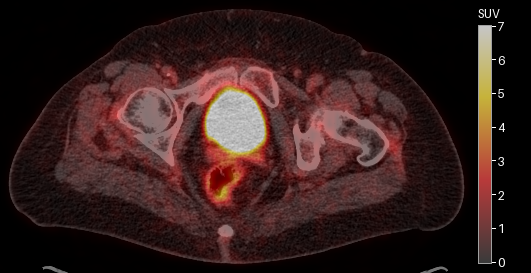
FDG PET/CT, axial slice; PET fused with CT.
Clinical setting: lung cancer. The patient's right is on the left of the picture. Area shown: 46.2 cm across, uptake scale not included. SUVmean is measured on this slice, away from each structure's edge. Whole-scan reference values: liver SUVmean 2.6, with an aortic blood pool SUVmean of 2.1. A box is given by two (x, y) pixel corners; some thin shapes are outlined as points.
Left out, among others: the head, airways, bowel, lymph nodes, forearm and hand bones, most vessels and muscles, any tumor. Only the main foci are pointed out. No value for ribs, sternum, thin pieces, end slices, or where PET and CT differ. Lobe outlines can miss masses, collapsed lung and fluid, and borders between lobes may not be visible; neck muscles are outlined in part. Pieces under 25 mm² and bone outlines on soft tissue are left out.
Pelvis.
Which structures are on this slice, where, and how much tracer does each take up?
Outlined structures:
- Bladder: (205, 88)-(265, 146); peak above the display maximum of SUV 7
- Left femoral artery: (313, 75)-(323, 85)
- Right femoral artery: (162, 66)-(170, 75)
- Left femoral vein: (307, 78)-(315, 88)
- Right femoral vein: (170, 72)-(177, 80)
- Left gluteus maximus: (250, 161)-(401, 235); mean SUV 0.6
- Right gluteus maximus: outline (77, 153) (164, 182) (197, 210) (200, 229) (197, 232) (185, 231) (126, 198) (73, 185) (64, 177) (64, 170) (71, 156); mean SUV 0.6
- Right gluteus medius: (73, 109)-(106, 155); mean SUV 0.9
- Right gluteus minimus: (101, 119)-(123, 146)
- Left iliopsoas muscle: (325, 81)-(360, 111); mean SUV 0.8
- Right iliopsoas muscle: (124, 64)-(160, 83); mean SUV 0.8
- Left pubis: (241, 67)-(278, 108); mean SUV 1.3
- Left acetabulum and ischium: (293, 124)-(324, 171); mean SUV 1.0
- Right pelvic bone: outline (221, 67) (233, 67) (237, 73) (235, 85) (222, 86) (204, 103) (191, 103) (184, 110) (180, 128) (173, 139) (173, 165) (168, 165) (137, 135) (156, 132) (173, 121) (176, 109) (173, 101) (164, 94) (165, 89) (183, 89) (197, 82) (205, 73); mean SUV 1.1
- Coccyx or lowest sacrum: (219, 224)-(232, 235)
- Left femur: (309, 107)-(388, 165); mean SUV 0.6
- Right femur: (117, 87)-(172, 134); mean SUV 0.6
Further areas of uptake in the abdomen or pelvis: (217, 187)-(226, 197); SUV up to 4.8 here.